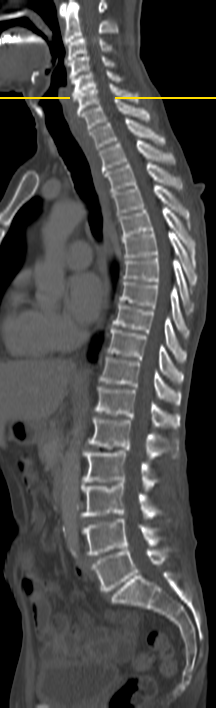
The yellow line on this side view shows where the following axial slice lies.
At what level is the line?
The slice is at C6.
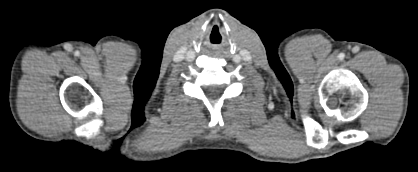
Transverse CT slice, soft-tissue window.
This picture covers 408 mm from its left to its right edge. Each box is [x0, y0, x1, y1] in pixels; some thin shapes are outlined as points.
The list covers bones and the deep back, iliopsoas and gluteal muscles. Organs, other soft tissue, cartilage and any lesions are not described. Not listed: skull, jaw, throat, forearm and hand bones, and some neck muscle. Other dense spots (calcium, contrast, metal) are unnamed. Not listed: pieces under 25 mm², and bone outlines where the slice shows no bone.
C6 vertebra: [181, 61, 243, 85] and outline 199,89 212,106 218,103 225,91 238,91 234,96 225,97 221,101 220,117 223,123 221,125 218,120 214,125 210,125 212,114 204,100 188,92. The part of C7 is at [225, 83, 241, 91] and [184, 83, 198, 91]. Left clavicle: [302, 116, 327, 147]. Left humerus at [319, 68, 367, 122]. Right humerus at [60, 76, 101, 119]. The left scapula is at [337, 130, 367, 144]. Right scapula: [75, 119, 99, 136]. Left deep back muscles (part) at [224, 103, 244, 128]. Right deep back muscles (part) at [178, 104, 203, 128].